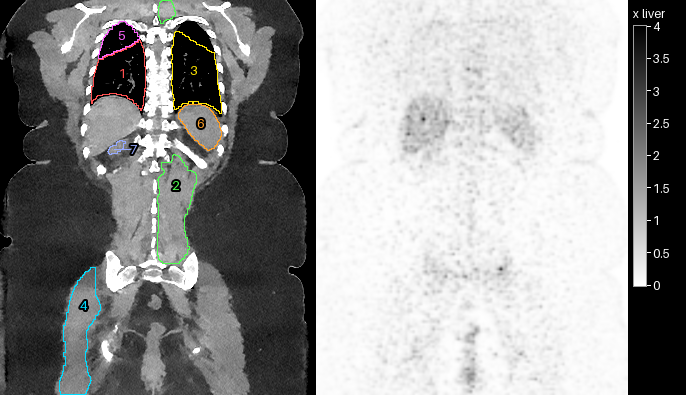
PET/CT with FDG, coronal slice; CT on the left, PET in inverted gray scale on the right.
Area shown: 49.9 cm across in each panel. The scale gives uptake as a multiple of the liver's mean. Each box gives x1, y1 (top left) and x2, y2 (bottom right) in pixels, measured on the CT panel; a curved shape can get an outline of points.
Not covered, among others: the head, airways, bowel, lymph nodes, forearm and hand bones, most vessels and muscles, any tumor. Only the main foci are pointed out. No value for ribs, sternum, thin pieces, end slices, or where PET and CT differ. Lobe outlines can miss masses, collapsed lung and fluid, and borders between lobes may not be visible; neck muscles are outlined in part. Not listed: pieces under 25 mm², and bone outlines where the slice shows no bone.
The plane lies in the back part of the trunk.
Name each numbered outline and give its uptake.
1: right lower lobe, mean uptake 0.4 times the liver's
2: left deep back muscles, mean uptake 0.2 times the liver's
3: left lower lobe, mean uptake 0.4 times the liver's
4: right gluteus maximus, mean uptake 0.2 times the liver's
5: right upper lobe, mean uptake 0.4 times the liver's
6: spleen, mean uptake 0.8 times the liver's
7: right kidney
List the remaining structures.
Liver: x1=87 y1=95 x2=139 y2=154; here 1.0 times the whole liver's mean
Left upper lobe: x1=177 y1=19 x2=214 y2=51; mean uptake 0.4 times the liver's
Right deep back muscles: x1=112 y1=165 x2=152 y2=263 and x1=134 y1=1 x2=153 y2=26; mean uptake 0.2 times the liver's
Left gluteus maximus: x1=197 y1=264 x2=243 y2=394; mean uptake 0.2 times the liver's
Right gluteus medius: x1=100 y1=262 x2=103 y2=273
Left ilium: x1=183 y1=251 x2=197 y2=288; mean uptake 0.6 times the liver's
Left ischium: x1=193 y1=346 x2=199 y2=354
Right ilium: x1=105 y1=250 x2=120 y2=290; mean uptake 0.5 times the liver's
Right ischium: x1=101 y1=340 x2=111 y2=360
Right hip bone: x1=113 y1=325 x2=116 y2=331
Sacrum: x1=140 y1=259 x2=185 y2=286 and x1=119 y1=265 x2=134 y2=286; mean uptake 0.6 times the liver's
Left scapula: outline 225,1 228,1 229,4 225,7 224,13 235,25 238,39 244,44 248,44 248,54 243,53 241,50 234,26 227,17 221,11 210,9 204,4 205,2 207,5 215,6
Right scapula: outline 77,2 82,2 83,5 89,7 104,6 104,8 90,13 79,22 69,48 63,53 61,49 63,42 70,38 77,22 83,15 82,10 76,5; mean uptake 0.3 times the liver's
Vertebrae (parts of 17 levels): x1=154 y1=4 x2=156 y2=10 and x1=152 y1=15 x2=157 y2=23 and x1=138 y1=19 x2=172 y2=35 and x1=160 y1=34 x2=165 y2=41 and x1=147 y1=35 x2=153 y2=43 and x1=149 y1=50 x2=155 y2=61 and x1=160 y1=50 x2=167 y2=61 and x1=147 y1=62 x2=168 y2=76 and x1=147 y1=77 x2=168 y2=89 and x1=147 y1=91 x2=169 y2=103 and x1=147 y1=104 x2=157 y2=115 and x1=160 y1=105 x2=167 y2=116 and x1=145 y1=119 x2=151 y2=128 and x1=161 y1=119 x2=168 y2=129 and x1=141 y1=134 x2=151 y2=154 and x1=156 y1=134 x2=170 y2=155 and x1=138 y1=149 x2=146 y2=161 and x1=165 y1=154 x2=168 y2=160 and x1=149 y1=160 x2=158 y2=170 and x1=141 y1=170 x2=144 y2=174 and x1=152 y1=179 x2=156 y2=190 and x1=151 y1=197 x2=155 y2=211 and x1=152 y1=217 x2=154 y2=230 and x1=151 y1=237 x2=154 y2=245 and x1=151 y1=250 x2=154 y2=256; mean uptake 0.7 times the liver's
Right ribs: x1=102 y1=20 x2=123 y2=29 and x1=126 y1=20 x2=137 y2=28 and x1=94 y1=35 x2=102 y2=41 and x1=140 y1=35 x2=145 y2=40 and x1=145 y1=47 x2=148 y2=56 and x1=92 y1=50 x2=98 y2=58 and x1=146 y1=60 x2=148 y2=68 and x1=89 y1=67 x2=95 y2=75 and x1=146 y1=75 x2=148 y2=80 and x1=86 y1=86 x2=91 y2=94 and x1=146 y1=89 x2=148 y2=94 and x1=144 y1=102 x2=147 y2=111 and x1=83 y1=104 x2=88 y2=114 and x1=139 y1=119 x2=144 y2=128 and x1=80 y1=125 x2=85 y2=135 and x1=133 y1=135 x2=140 y2=144 and x1=82 y1=147 x2=88 y2=158 and x1=96 y1=166 x2=104 y2=174 and x1=113 y1=170 x2=116 y2=173
Left ribs: x1=173 y1=16 x2=207 y2=25 and x1=207 y1=30 x2=215 y2=38 and x1=167 y1=32 x2=172 y2=40 and x1=166 y1=46 x2=170 y2=55 and x1=214 y1=46 x2=219 y2=55 and x1=168 y1=60 x2=169 y2=66 and x1=216 y1=64 x2=221 y2=71 and x1=218 y1=82 x2=223 y2=93 and x1=221 y1=102 x2=225 y2=114 and x1=169 y1=104 x2=171 y2=111 and x1=170 y1=121 x2=176 y2=129 and x1=222 y1=125 x2=227 y2=135 and outline 175,139 187,147 194,155 198,156 199,159 203,160 206,166 200,168 187,154 174,144 and x1=218 y1=145 x2=223 y2=155